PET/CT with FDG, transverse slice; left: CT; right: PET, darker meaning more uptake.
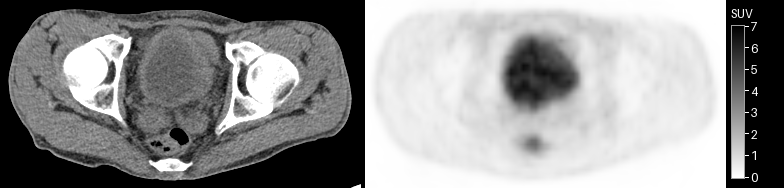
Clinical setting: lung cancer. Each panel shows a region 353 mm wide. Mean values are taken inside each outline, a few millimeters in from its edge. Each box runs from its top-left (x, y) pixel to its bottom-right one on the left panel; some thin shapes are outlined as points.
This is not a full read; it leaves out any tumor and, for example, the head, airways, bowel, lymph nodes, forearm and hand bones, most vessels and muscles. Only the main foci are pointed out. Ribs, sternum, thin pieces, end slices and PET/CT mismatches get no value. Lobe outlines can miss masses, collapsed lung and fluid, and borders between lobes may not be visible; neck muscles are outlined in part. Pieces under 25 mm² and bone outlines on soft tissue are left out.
Pelvis.
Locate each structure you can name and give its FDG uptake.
Structures:
Urinary bladder: (142, 29) to (212, 91); peak SUV 6.7 in this picture
Left external iliac or femoral artery: (250, 27) to (259, 34)
Right external iliac or femoral artery: (99, 18) to (108, 25)
Left external iliac or femoral vein: (239, 30) to (249, 39)
Right external iliac or femoral vein: (110, 23) to (118, 31)
Left gluteus maximus: outline (338, 106) (339, 117) (328, 128) (298, 134) (208, 168) (199, 165) (207, 152) (229, 138); SUVmean about 0.5
Right gluteus maximus: outline (18, 97) (35, 106) (112, 130) (142, 155) (145, 168) (133, 169) (112, 157) (58, 145) (30, 125) (19, 108); SUVmean about 0.5
Left gluteus medius: (304, 60) to (342, 111); SUVmean about 0.6
Right gluteus medius: (13, 50) to (49, 106); SUVmean about 0.5
Left gluteus minimus: outline (313, 50) (319, 52) (322, 63) (319, 80) (305, 100) (290, 105) (289, 101) (306, 79); SUVmean about 0.7
Right gluteus minimus: outline (42, 61) (48, 64) (55, 79) (69, 93) (71, 102) (56, 96) (41, 82) (38, 70); SUVmean about 0.5
Left iliopsoas: (255, 26) to (295, 48); SUVmean about 0.6
Right iliopsoas: (56, 13) to (106, 37); SUVmean about 0.8
Left hip bone around the acetabulum: (216, 41) to (272, 133); SUVmean about 1.0
Right hip bone around the acetabulum: (72, 35) to (131, 120); SUVmean about 0.8
Coccyx or lowest sacrum: (153, 158) to (188, 169)
Left femur: (247, 53) to (298, 105); SUVmean about 0.4
Right femur: (63, 47) to (107, 88); SUVmean about 0.4
On PET there is increased uptake at (140, 38) to (211, 108), in or next to the urinary bladder (peak SUV 6.7 in this picture).